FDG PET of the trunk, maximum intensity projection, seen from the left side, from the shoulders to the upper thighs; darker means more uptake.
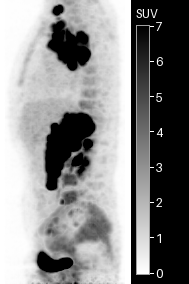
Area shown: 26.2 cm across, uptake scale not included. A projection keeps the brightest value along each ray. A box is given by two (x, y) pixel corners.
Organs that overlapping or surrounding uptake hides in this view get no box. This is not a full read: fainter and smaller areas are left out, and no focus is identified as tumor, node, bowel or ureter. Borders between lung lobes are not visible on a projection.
Organs that stand out:
- Bladder: (35, 250)-(78, 276); peak above the display maximum of SUV 7
- Kidney region: (66, 125)-(100, 185); peak above the display maximum of SUV 7
An area of increased uptake lies at the level of the chest, covering (45, 16)-(91, 72); peak above the display maximum of SUV 7. Focal uptake at the level of the lower neck or upper chest, at (50, 4)-(61, 17): peak above the display maximum of SUV 7.
Further areas of uptake project over the abdomen or pelvis at (43, 110)-(96, 191) and (46, 228)-(56, 234); brightest of these: peak above the display maximum of SUV 7.